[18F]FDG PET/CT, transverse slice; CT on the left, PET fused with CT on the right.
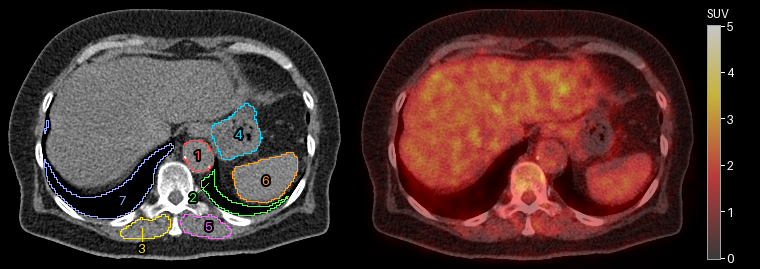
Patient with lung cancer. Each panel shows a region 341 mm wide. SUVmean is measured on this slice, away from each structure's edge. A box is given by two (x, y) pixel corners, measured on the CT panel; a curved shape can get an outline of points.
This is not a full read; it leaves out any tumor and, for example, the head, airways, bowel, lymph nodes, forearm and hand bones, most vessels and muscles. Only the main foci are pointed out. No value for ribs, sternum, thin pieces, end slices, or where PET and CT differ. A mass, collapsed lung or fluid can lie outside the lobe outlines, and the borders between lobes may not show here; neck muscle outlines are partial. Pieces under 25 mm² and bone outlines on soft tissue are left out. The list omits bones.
Lower chest and upper abdomen.
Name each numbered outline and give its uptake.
1: aorta, SUVmean 1.6
2: left lower lobe
3: right deep back muscles, SUVmean 1.2
4: stomach, SUVmean 0.9
5: left deep back muscles, SUVmean 1.3
6: spleen, SUVmean 1.8
7: right lower lobe, SUVmean 0.7
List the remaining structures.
Liver: (46, 56)-(247, 188); SUVmean 2.2
Inferior vena cava: (148, 129)-(168, 145)